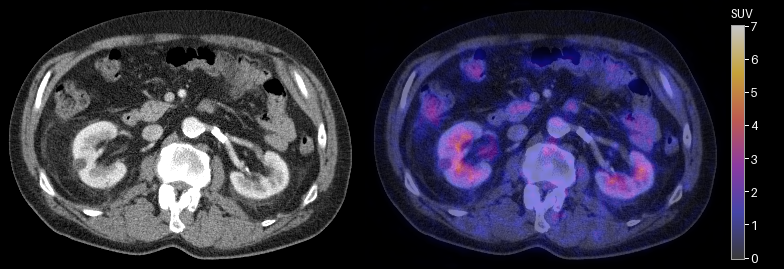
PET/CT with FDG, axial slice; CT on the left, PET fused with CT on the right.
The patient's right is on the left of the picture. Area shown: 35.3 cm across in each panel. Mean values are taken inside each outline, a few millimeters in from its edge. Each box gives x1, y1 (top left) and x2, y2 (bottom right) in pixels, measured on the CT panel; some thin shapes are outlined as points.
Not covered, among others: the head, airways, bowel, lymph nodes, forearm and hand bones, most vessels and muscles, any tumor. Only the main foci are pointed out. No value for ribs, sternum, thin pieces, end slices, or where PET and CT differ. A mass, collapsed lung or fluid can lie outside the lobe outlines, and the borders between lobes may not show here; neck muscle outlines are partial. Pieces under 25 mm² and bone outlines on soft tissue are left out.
Abdominal level.
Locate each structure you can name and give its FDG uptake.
| Structure | Location | Uptake |
|---|---|---|
| left kidney | x1=231 y1=152 x2=288 y2=198 | SUVmean 2.4 |
| right kidney | x1=72 y1=121 x2=125 y2=188 | SUVmean 2.4 |
| pancreas | x1=140 y1=101 x2=170 y2=120 | SUVmean 2.0 |
| aorta | x1=181 y1=116 x2=200 y2=137 | SUVmean 1.6 |
| inferior vena cava | x1=143 y1=124 x2=162 y2=140 | SUVmean 1.2 |
| left deep back muscles | x1=186 y1=204 x2=254 y2=245 | SUVmean 1.0 |
| right deep back muscles | x1=98 y1=199 x2=167 y2=238 | SUVmean 1.0 |
| left psoas | x1=212 y1=158 x2=222 y2=191 | - |
| right psoas | x1=140 y1=156 x2=153 y2=180 | - |
| vertebrae (parts of two levels) | x1=157 y1=144 x2=208 y2=211 and x1=166 y1=192 x2=190 y2=232 | SUVmean 1.4 |
| right ribs | x1=37 y1=90 x2=40 y2=104 and x1=40 y1=172 x2=53 y2=194 and x1=83 y1=210 x2=99 y2=215 | - |
| left ribs | x1=318 y1=122 x2=325 y2=144 and x1=305 y1=184 x2=316 y2=203 and x1=263 y1=219 x2=274 y2=225 | - |